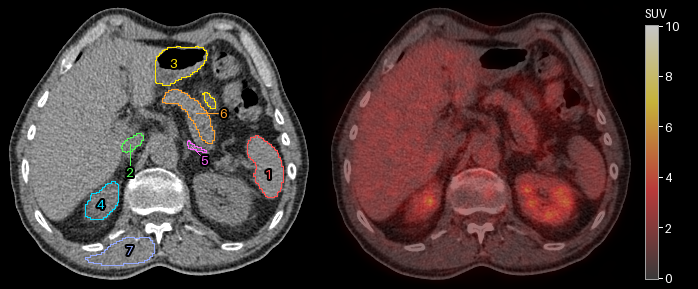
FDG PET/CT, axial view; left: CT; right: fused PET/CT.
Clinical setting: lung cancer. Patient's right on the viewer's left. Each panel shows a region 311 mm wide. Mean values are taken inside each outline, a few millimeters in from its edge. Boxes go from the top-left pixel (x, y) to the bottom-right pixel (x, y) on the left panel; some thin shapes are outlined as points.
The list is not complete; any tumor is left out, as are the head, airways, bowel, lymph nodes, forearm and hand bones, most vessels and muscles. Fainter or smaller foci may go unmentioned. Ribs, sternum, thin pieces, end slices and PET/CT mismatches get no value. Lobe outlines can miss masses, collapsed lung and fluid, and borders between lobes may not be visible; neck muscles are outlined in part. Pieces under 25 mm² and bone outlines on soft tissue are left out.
Abdomen.
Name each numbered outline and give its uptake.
1: spleen, SUVmean 1.7, similar to the liver
2: inferior vena cava, SUVmean 1.3, below the liver
3: stomach, SUVmean 0.4, well below the liver
4: right kidney, SUVmean 3.5, above the liver
5: left adrenal gland
6: pancreas, SUVmean 2.0, similar to the liver
7: right deep back muscles, SUVmean 0.9
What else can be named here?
Right adrenal gland: (119, 152) to (132, 163)
Left kidney: (193, 172) to (251, 223); SUVmean 3.3, above the liver
Liver: (30, 38) to (163, 219); SUVmean 2.0
Aorta: (150, 140) to (177, 165); SUVmean 2.0, similar to the liver
Portal and splenic vein: (113, 120) to (137, 132) and (187, 118) to (201, 142) and (222, 157) to (227, 162)
Left deep back muscles: (164, 234) to (223, 263); SUVmean 0.8
Right psoas: (124, 207) to (129, 219)
Vertebrae (parts of two levels): (128, 169) to (181, 191) and (159, 207) to (174, 212) and (138, 209) to (157, 214) and (145, 223) to (170, 242); SUVmean 2.3
Right ribs: (61, 61) to (70, 71) and (39, 92) to (47, 105) and (28, 126) to (35, 139) and (22, 160) to (27, 182) and (34, 210) to (50, 231) and (82, 243) to (102, 251)
Left ribs: (275, 109) to (283, 123) and (282, 133) to (289, 143) and (288, 163) to (295, 177) and (270, 212) to (281, 228) and (222, 243) to (241, 249)
On PET there is increased uptake at (207, 200) to (213, 206), (223, 211) to (233, 218) and (234, 188) to (247, 206), in or next to the left kidney (highest among them: peak SUV 4.7 in this picture). On PET there is increased uptake at (103, 196) to (111, 205), in or next to the right kidney (peak SUV 5.3 in this picture).